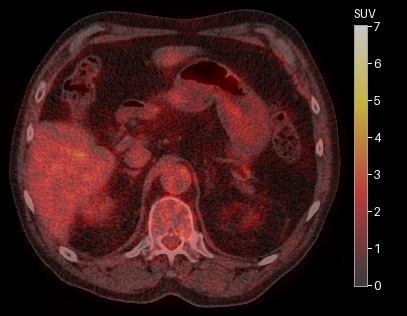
[18F]FDG PET/CT, axial slice; PET fused with CT.
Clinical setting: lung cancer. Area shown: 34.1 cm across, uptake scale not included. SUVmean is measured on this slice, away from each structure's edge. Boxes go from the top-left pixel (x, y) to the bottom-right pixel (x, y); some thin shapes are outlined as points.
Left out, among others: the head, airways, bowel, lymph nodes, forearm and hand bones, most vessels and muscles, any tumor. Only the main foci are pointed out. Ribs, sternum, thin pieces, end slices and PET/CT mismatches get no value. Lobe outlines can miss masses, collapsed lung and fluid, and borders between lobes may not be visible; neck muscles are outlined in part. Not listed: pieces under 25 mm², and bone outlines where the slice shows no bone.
Abdominal level.
Outlined structures:
- Left adrenal gland: (206, 170) to (212, 187)
- Right adrenal gland: (124, 170) to (140, 176)
- Right kidney: (84, 197) to (112, 218)
- Liver: (27, 120) to (116, 239) and (152, 45) to (200, 67) and (137, 140) to (145, 144); SUVmean 2.1
- Stomach: (162, 57) to (271, 166) and (133, 100) to (155, 113); SUVmean 1.5
- Aorta: (161, 163) to (191, 193); SUVmean 2.1
- Inferior vena cava: (124, 148) to (151, 167); SUVmean 1.9
- Portal and splenic vein: (122, 136) to (132, 146)
- Left deep back muscles: (178, 262) to (252, 292); SUVmean 0.9
- Right deep back muscles: (89, 260) to (165, 289); SUVmean 0.8
- Vertebra: (142, 197) to (197, 261); SUVmean 1.9
- Right ribs: (35, 82) to (44, 101) and (27, 125) to (32, 141) and (24, 191) to (34, 213) and (125, 238) to (147, 256) and (59, 247) to (77, 261)
- Left ribs: (312, 97) to (318, 113) and (316, 140) to (322, 155) and (306, 201) to (318, 221) and (196, 235) to (212, 256) and (258, 254) to (276, 264)